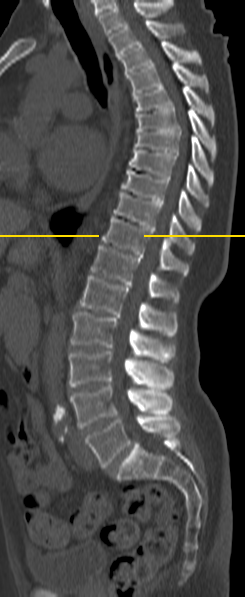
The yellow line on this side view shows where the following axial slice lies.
The line runs through the body of T11.
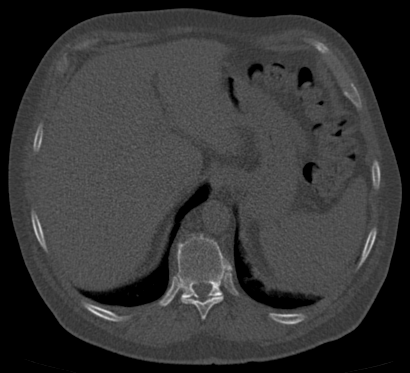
CT, axial slice, bone window.
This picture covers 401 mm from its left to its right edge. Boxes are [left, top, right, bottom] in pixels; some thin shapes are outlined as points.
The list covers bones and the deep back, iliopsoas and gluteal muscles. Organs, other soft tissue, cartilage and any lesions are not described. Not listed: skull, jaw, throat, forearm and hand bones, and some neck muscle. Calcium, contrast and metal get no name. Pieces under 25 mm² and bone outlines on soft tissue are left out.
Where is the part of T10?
Outline 219,296 222,296 222,300 213,303 209,307 203,320 195,304 184,303 186,299 205,302 207,299 218,298.
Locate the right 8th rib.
At [33, 122, 43, 150].
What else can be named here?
Left 8th rib: [372, 159, 379, 187]
Right 9th rib: [32, 208, 46, 250]
T11 vertebra: [176, 233, 226, 301]
Left 10th rib: [269, 313, 306, 323]
Right deep back muscles: [132, 307, 197, 341]
Left 11th rib: [225, 275, 237, 294]
Right 10th rib: [82, 302, 126, 320]
Left deep back muscles: [209, 304, 272, 340]
Left 9th rib: [360, 227, 375, 264]
Left 7th rib: [344, 84, 360, 106]
Right 11th rib: [158, 278, 179, 306]